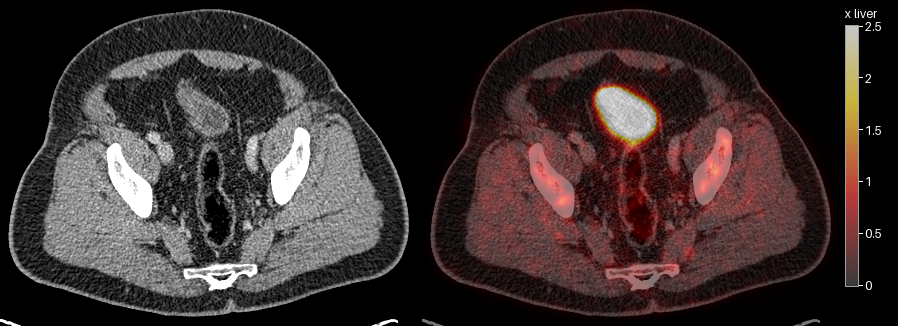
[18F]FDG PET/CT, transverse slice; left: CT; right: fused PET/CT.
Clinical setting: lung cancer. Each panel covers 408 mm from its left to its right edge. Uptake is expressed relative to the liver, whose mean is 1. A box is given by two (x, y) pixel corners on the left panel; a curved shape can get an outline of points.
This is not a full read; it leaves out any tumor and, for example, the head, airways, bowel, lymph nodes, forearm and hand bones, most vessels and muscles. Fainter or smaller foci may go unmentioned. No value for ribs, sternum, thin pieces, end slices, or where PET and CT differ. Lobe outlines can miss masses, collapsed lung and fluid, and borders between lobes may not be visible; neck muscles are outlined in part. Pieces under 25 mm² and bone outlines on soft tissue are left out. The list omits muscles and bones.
The slice passes through the pelvis.
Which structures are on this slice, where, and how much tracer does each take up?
On this slice:
- Urinary bladder: (191, 105)-(227, 133); peak above 2.5 times the liver's mean, the top of the scale
- Left external iliac artery: (248, 135)-(258, 149)
- Right external iliac artery: (148, 131)-(159, 143)
- Left external iliac vein: (245, 148)-(256, 170)
- Right iliac vein: (157, 141)-(173, 163); mean uptake 0.3 times the liver's
On PET there is increased uptake at (174, 87)-(233, 140), in or next to the urinary bladder (peak above 2.5 times the liver's mean, the top of the scale).